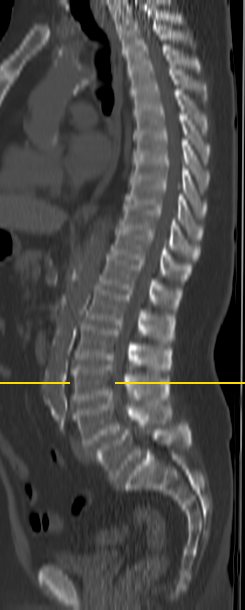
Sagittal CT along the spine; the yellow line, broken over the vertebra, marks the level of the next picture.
The line runs through the body of L3.
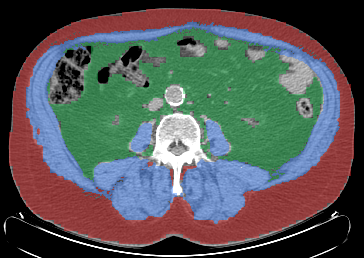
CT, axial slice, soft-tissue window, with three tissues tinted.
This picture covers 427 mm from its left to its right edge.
Cross-sectional areas at the third lumbar vertebra:
Red: subcutaneous fat, 290 cm²
Green: visceral fat, 290 cm²
Blue: skeletal muscle, 236 cm²